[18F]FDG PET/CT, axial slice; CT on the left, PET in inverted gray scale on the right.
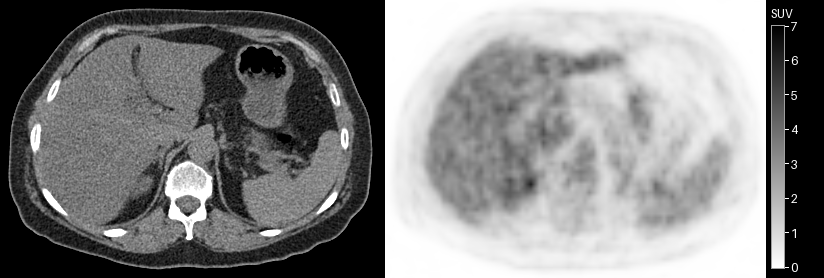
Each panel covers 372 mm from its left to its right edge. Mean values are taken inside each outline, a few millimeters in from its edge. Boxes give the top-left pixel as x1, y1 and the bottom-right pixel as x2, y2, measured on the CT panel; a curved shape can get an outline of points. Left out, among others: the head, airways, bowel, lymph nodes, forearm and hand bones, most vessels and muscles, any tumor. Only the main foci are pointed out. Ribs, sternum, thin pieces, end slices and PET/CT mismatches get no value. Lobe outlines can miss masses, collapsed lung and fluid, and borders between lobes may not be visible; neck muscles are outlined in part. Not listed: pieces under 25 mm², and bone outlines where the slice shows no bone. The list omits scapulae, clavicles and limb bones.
Abdomen.
Anatomy and uptake:
Left adrenal: x1=224 y1=155 x2=232 y2=168
Right adrenal: x1=152 y1=147 x2=167 y2=168
Right kidney: x1=132 y1=175 x2=152 y2=197
Liver: x1=41 y1=35 x2=221 y2=223; mean SUV 3.1 outside the focus
Pancreas: x1=250 y1=132 x2=278 y2=163
Spleen: x1=242 y1=130 x2=341 y2=226; mean SUV 2.5
Stomach with its contents: x1=236 y1=44 x2=292 y2=126; mean SUV 1.2
Aorta: x1=187 y1=136 x2=215 y2=162; mean SUV 2.8
IVC: x1=156 y1=132 x2=175 y2=146
Portal or splenic vein: x1=256 y1=160 x2=286 y2=174 and x1=150 y1=106 x2=161 y2=112
Left paraspinal muscles: x1=195 y1=215 x2=255 y2=249; mean SUV 0.8
Right paraspinal muscles: x1=124 y1=215 x2=181 y2=249; mean SUV 0.9
Vertebrae (parts of two levels): x1=165 y1=161 x2=211 y2=219 and outline 176,212 185,216 193,213 200,213 203,216 203,219 195,220 192,223 191,239 187,239 187,230 184,223 170,217; mean SUV 2.6
Right ribs: x1=48 y1=80 x2=60 y2=100 and x1=31 y1=124 x2=40 y2=151 and x1=42 y1=189 x2=66 y2=214 and x1=104 y1=229 x2=124 y2=236
Left ribs: x1=330 y1=84 x2=338 y2=105 and x1=342 y1=127 x2=348 y2=148 and x1=318 y1=192 x2=337 y2=212 and x1=262 y1=230 x2=280 y2=236
Increased uptake in or close to the right kidney lies at x1=140 y1=177 x2=149 y2=190; SUV up to 6.0 here.
There is a focus of increased uptake over the liver (SUV up to 4.8 here), at x1=122 y1=179 x2=126 y2=187.